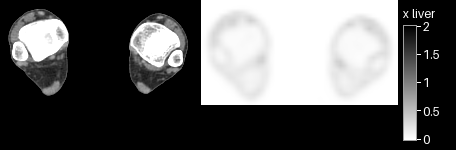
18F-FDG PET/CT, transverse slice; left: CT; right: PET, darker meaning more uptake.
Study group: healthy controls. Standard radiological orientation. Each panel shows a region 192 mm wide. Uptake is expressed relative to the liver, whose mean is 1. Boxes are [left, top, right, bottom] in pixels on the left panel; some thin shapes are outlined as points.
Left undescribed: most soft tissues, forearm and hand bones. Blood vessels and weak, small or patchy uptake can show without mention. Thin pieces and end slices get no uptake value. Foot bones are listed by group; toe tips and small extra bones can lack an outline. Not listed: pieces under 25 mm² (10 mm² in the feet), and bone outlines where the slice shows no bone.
The slice passes through the ankles or feet.
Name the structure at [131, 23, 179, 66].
Left tibia, mean uptake 0.1 times the liver's.
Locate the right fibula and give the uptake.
At [12, 40, 28, 60]; mean uptake 0.1 times the liver's.
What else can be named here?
Left fibula: [167, 49, 182, 66]
Right tarsal bones: [37, 32, 51, 46]
Right tibia: [18, 19, 67, 60]; mean uptake 0.1 times the liver's